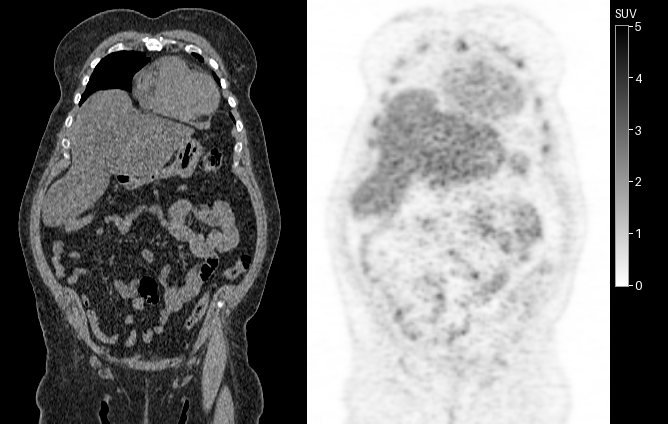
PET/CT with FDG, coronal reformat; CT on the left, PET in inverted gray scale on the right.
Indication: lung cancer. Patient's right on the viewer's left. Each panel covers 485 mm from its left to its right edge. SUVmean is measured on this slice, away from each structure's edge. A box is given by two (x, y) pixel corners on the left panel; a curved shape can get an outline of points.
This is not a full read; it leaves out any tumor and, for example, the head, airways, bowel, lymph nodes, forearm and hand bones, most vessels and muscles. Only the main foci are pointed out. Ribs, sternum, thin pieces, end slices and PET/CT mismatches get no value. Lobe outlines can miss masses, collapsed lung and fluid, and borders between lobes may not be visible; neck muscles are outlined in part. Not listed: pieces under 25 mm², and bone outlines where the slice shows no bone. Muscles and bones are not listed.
The plane lies in the front part of the trunk.
The liver is at (42, 90)-(193, 226), SUVmean 2.0. Right middle lobe (79, 62)-(139, 102): SUVmean 0.5. Left upper lobe: (191, 53)-(202, 61) and (213, 73)-(219, 85) and (230, 114)-(233, 121). Right upper lobe (99, 51)-(149, 67): SUVmean 0.5. The pancreas is at (154, 178)-(159, 183). Stomach outline (187, 139) (195, 139) (201, 148) (198, 160) (189, 175) (174, 173) (164, 177) (162, 175) (160, 177) (152, 177) (150, 181) (145, 181) (135, 188) (127, 188) (124, 185) (128, 183) (129, 176) (141, 178) (142, 176) (151, 176) (161, 169) (165, 169) (173, 162) (180, 144): SUVmean 1.8. Myocardium, (180, 71)-(218, 115), SUVmean 1.3. Right atrium at (141, 83)-(148, 102). Left ventricle, (190, 79)-(212, 110), SUVmean 1.5. The right ventricle is at (143, 58)-(190, 119), SUVmean 1.5.